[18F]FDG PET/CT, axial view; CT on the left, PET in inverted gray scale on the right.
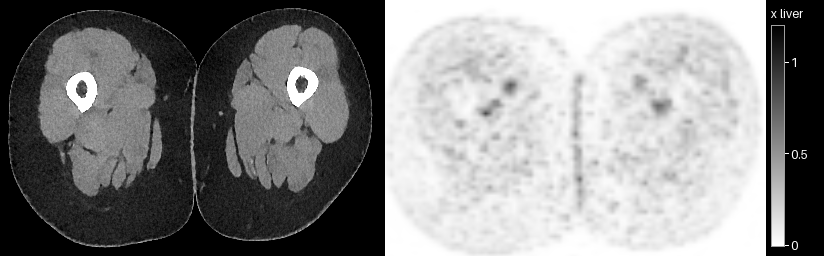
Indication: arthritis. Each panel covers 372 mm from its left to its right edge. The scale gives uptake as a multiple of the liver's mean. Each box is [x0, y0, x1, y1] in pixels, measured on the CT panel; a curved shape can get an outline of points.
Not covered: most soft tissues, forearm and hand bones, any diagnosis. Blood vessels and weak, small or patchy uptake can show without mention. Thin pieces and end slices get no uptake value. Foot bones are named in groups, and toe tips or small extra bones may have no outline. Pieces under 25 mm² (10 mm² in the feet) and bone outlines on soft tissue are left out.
Thigh level.
The left femur is at [286, 66, 318, 105], mean uptake 0.1 times the liver's. The right femur is at [67, 70, 96, 111], mean uptake 0.1 times the liver's.